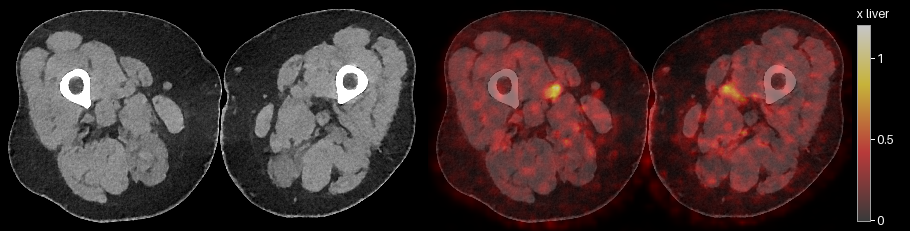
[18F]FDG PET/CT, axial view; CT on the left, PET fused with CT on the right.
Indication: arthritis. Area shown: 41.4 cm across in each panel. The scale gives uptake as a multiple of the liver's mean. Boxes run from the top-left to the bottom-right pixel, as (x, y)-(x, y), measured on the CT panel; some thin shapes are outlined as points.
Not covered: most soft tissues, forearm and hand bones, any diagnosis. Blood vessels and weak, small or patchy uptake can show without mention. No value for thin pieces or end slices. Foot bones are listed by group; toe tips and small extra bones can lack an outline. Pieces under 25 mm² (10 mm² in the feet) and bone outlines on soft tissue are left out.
Thighs.
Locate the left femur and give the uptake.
At (335, 64)-(368, 103); mean uptake 0.2 times the liver's.
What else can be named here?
Right femur: (60, 67)-(90, 106); mean uptake 0.2 times the liver's